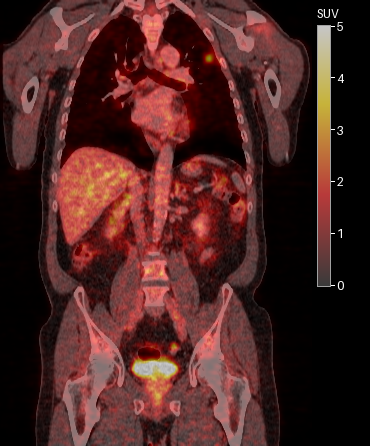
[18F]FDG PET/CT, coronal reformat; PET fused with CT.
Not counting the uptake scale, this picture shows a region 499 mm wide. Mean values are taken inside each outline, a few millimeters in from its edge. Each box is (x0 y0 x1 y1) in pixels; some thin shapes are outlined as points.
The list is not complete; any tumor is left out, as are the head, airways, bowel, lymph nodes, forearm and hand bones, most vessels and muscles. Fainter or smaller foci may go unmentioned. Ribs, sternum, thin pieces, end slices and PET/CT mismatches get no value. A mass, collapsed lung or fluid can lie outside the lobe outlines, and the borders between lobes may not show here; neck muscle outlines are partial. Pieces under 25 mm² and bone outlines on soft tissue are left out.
The plane lies in the middle of the trunk.
| Structure | Location | Uptake |
|---|---|---|
| left adrenal gland | (174 182 187 198) | - |
| urinary bladder | (133 362 176 376) | peak above SUV 5, the top of the scale |
| left kidney | (191 214 208 237) | - |
| right kidney | (105 225 114 239) | - |
| liver | (56 146 134 244) | SUVmean 2.1 |
| left lower lobe | (172 107 245 168) | SUVmean 0.2, well below the liver |
| right lower lobe | (61 105 152 168) | SUVmean 0.3, well below the liver |
| right middle lobe | (66 90 120 132) | SUVmean 0.5, well below the liver |
| left upper lobe | (163 11 236 123) | SUVmean 0.5, well below the liver |
| right upper lobe | (74 17 142 95) | SUVmean 0.5, well below the liver |
| spleen | (232 172 245 192) and (193 154 224 164) | - |
| stomach | (181 163 201 175) | SUVmean 1.6, below the liver |
| left atrium | (136 94 172 128) | SUVmean 1.6, below the liver |
| aorta | (153 142 172 233) and (160 47 179 66) | SUVmean 1.6, below the liver |
| left iliac vein | outline 166,292 172,298 184,324 184,338 179,333 175,320 169,314 163,301 163,296 | SUVmean 1.6, below the liver |
| right iliac vein | (129 289 142 329) | SUVmean 1.5, below the liver |
| inferior vena cava | (129 172 143 248) | SUVmean 1.5, below the liver |
| portal and splenic vein | (194 184 204 192) | - |
| pulmonary artery | (169 69 190 81) and (117 84 132 95) | SUVmean 1.6, below the liver |
| left gluteus medius | (228 296 254 370) | SUVmean 0.6 |
| right gluteus medius | (53 298 78 383) | SUVmean 0.7 |
| left gluteus minimus | (219 320 238 372) | SUVmean 0.9 |
| right gluteus minimus | (72 315 90 374) | SUVmean 0.9 |
| left iliopsoas | (169 251 221 340) | SUVmean 0.8 |
| right iliopsoas | (89 249 138 342) | SUVmean 0.8 |
| left ilium and acetabulum | outline 223,283 229,285 231,295 222,313 218,328 218,348 222,354 221,363 208,361 203,366 200,366 198,370 196,368 194,371 196,383 193,387 190,383 190,373 188,372 191,356 197,341 200,340 200,337 218,316 222,303 | SUVmean 1.2 |
| left inferior pubic (ischiopubic) ramus | (169 399 180 415) | SUVmean 1.2 |
| right ilium and acetabulum | outline 77,287 82,287 83,301 90,318 111,339 117,349 123,364 123,381 121,385 117,383 118,373 114,368 100,361 93,363 89,359 92,349 91,335 74,295 | SUVmean 1.1 |
| right inferior pubic (ischiopubic) ramus | (133 399 142 413) | SUVmean 1.1 |
| left femur | (197 358 249 445) | SUVmean 0.7 |
| right femur | (63 360 112 445) | SUVmean 0.7 |
| left humerus | (264 67 279 108) | SUVmean 0.4 |
| right humerus | (21 77 37 113) | SUVmean 0.5 |
| left scapula | outline 207,13 230,28 243,26 243,33 252,37 251,50 239,50 233,34 226,27 208,16 and (246 11 264 25) | SUVmean 0.9 |
| right scapula | outline 52,7 61,7 61,18 66,24 73,24 89,17 74,27 68,34 65,50 55,50 55,43 60,38 61,32 52,18 50,12 | SUVmean 0.9 |
| vertebrae (parts of 8 levels) | (138 0 143 1) and (124 0 143 10) and (155 0 171 8) and (141 15 162 31) and (144 32 159 46) and (148 45 156 51) and (148 251 158 254) and (141 260 168 280) and (143 287 168 304) | SUVmean 1.9 |
| right ribs | (112 2 123 14) and (133 15 140 20) and (88 30 98 40) and (77 56 82 66) and (69 81 75 91) and (65 97 70 106) and (62 112 67 123) and (60 129 64 140) and (57 148 61 158) and (51 172 56 181) and (52 201 56 211) | - |
| left ribs | (173 0 193 16) and (161 11 167 18) and (204 28 213 40) and (220 58 225 68) and (228 81 232 91) and (233 99 238 108) and (237 114 242 123) and (241 131 246 141) and (244 150 248 160) and (246 174 250 183) and (247 202 251 211) | - |
Focal uptake in the left lung field, in or next to the left upper lobe, at (206 54 210 61): peak SUV 4.1 in this picture.